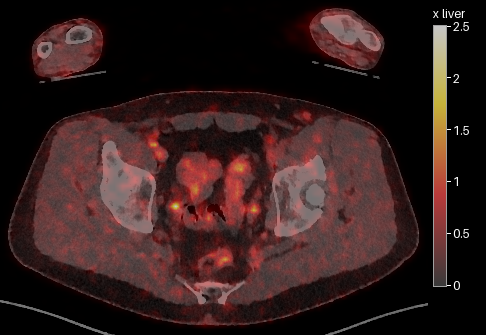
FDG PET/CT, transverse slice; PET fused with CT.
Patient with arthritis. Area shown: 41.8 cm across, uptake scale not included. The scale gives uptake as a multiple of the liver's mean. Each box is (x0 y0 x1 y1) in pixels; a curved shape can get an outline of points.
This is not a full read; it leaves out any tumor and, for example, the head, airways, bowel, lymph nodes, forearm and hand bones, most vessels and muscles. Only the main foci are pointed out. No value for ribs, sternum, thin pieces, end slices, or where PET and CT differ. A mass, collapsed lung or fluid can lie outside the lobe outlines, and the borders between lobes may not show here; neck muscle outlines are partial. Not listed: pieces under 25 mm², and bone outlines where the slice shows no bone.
Pelvic level.
Left external iliac or femoral artery: (278 139 286 148). Right external iliac artery: (149 140 159 148). The left external iliac or femoral vein is at (266 146 279 162). The right external iliac vein is at (155 148 168 162). Left gluteus maximus, outline 386,205 390,209 393,236 379,255 304,279 268,298 253,301 241,298 241,288 264,266 297,249 345,239, mean uptake 0.2 times the liver's. Right gluteus maximus, outline 41,205 53,209 70,228 126,243 153,257 182,286 185,296 180,301 172,301 105,271 50,255 38,239, mean uptake 0.3 times the liver's. Left gluteus medius, (329 135 387 239), mean uptake 0.3 times the liver's. Right gluteus medius, (40 135 91 231), mean uptake 0.3 times the liver's. Left gluteus minimus, (323 163 348 224), mean uptake 0.2 times the liver's. Right gluteus minimus (78 137 113 222): mean uptake 0.3 times the liver's. The left iliopsoas is at (275 126 327 164), mean uptake 0.3 times the liver's. The right iliopsoas is at (100 125 153 168), mean uptake 0.3 times the liver's. Left ilium and acetabulum, (271 156 327 236), mean uptake 0.2 times the liver's. Right ilium and acetabulum, (99 142 155 233), mean uptake 0.2 times the liver's. Sacrum (181 280 241 304): mean uptake 0.3 times the liver's. Left femur at (305 182 329 206).